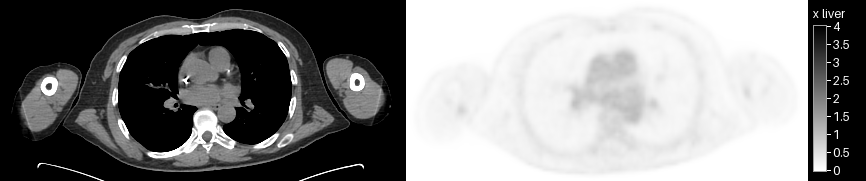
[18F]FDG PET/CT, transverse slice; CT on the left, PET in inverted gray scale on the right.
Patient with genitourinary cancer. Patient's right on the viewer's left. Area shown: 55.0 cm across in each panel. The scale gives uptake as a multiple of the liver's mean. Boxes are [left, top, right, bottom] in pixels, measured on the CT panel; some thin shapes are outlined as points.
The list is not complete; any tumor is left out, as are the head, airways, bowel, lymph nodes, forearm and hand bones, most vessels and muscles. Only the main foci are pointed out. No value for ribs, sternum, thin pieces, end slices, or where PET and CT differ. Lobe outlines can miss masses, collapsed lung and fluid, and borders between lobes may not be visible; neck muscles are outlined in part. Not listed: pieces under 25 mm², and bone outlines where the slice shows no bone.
The slice passes through the chest.
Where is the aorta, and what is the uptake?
At [186, 58, 212, 82] and [217, 105, 235, 123]; mean uptake 0.9 times the liver's.
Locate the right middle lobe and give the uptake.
At [118, 63, 177, 99]; mean uptake 0.2 times the liver's.
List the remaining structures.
Sternum: [189, 24, 211, 32]
Left scapula: [278, 134, 292, 146]
Left lower lobe: [223, 83, 290, 143]; mean uptake 0.2 times the liver's
Right lower lobe: [118, 96, 195, 152]; mean uptake 0.2 times the liver's
Right ribs: [140, 32, 157, 42] and [117, 55, 126, 71] and [113, 88, 117, 105] and [118, 119, 127, 137] and outline 193,129 196,133 195,137 184,151 162,157 148,155 147,153 149,152 167,153 180,147 191,136
Left humerus: [350, 73, 364, 90]; mean uptake 0.2 times the liver's
Right atrium: [179, 57, 188, 77]
Right upper lobe: [125, 33, 204, 69]; mean uptake 0.1 times the liver's
Right humerus: [41, 77, 57, 95]; mean uptake 0.2 times the liver's
Vertebrae (parts of two levels): outline 203,111 214,114 215,133 231,143 232,147 229,148 215,141 211,142 213,133 205,130 201,135 204,143 198,143 192,151 185,152 198,136 194,116 and [203, 144, 212, 149]
Left atrium: [185, 85, 225, 105]; mean uptake 0.8 times the liver's
Right deep back muscles: [181, 147, 206, 162]; mean uptake 0.3 times the liver's
Left ribs: [244, 24, 260, 31] and [278, 42, 288, 55] and [290, 70, 296, 83] and [289, 97, 295, 117] and [217, 126, 235, 145] and [255, 133, 278, 147]
Left deep back muscles: [211, 145, 239, 158]; mean uptake 0.3 times the liver's
Left upper lobe: [201, 30, 290, 98]; mean uptake 0.2 times the liver's
Junction of the right ventricular outflow tract and the main pulmonary artery: [208, 46, 229, 69]; mean uptake 0.8 times the liver's